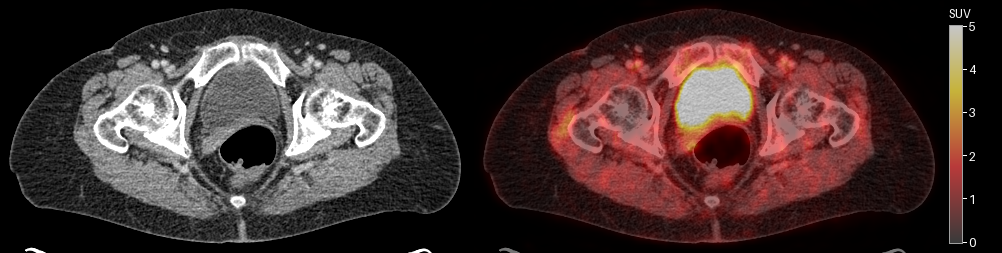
[18F]FDG PET/CT, axial slice; CT on the left, PET fused with CT on the right.
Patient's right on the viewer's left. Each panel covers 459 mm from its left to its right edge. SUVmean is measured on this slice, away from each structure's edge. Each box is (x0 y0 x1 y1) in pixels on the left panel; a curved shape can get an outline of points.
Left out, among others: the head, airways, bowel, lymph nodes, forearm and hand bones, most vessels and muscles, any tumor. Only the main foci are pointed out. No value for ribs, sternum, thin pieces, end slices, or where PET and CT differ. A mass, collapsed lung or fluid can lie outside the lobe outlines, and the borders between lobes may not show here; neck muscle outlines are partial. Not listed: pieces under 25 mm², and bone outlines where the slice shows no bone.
Pelvis.
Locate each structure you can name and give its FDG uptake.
The bladder is at (201 61 279 129), peak above the display maximum of SUV 5. The right femoral artery is at (151 61 158 68). The left gluteus maximus is at (262 141 395 214), mean SUV 1.1. The right gluteus maximus is at (88 149 212 217), mean SUV 1.2. Left iliopsoas muscle, (319 62 355 92), mean SUV 1.3. The right iliopsoas muscle is at (125 64 155 83), mean SUV 1.2. Left acetabulum and ischium, (285 96 329 155), mean SUV 1.1. Left pubis, (242 44 289 86), mean SUV 1.9. Right pelvic bone around the acetabulum, outline 176,85 186,107 183,137 189,149 187,157 145,137 145,133 166,124 171,116 176,117 179,109 173,94, mean SUV 1.2. Right pubis (187 42 238 86): mean SUV 1.9. The coccyx or lowest sacrum is at (231 196 244 208). The left femur is at (306 88 384 146), mean SUV 0.8. Right femur, (94 84 173 151), mean SUV 0.8.